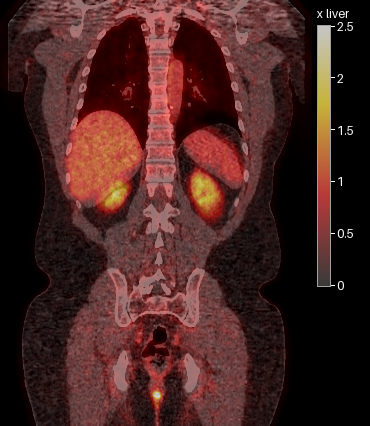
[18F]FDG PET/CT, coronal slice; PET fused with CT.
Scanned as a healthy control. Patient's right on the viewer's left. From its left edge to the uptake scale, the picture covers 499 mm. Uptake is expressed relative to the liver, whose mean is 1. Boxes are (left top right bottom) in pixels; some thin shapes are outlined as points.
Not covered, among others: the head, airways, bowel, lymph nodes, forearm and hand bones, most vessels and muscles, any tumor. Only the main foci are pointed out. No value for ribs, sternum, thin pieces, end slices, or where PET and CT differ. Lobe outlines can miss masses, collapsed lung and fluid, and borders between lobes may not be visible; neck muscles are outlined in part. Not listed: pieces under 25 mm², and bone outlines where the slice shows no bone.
The plane lies in the back part of the trunk.
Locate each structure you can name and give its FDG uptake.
Outlined structures:
Left kidney: (190 173 219 211); about 1.6 x liver
Right kidney: (104 189 126 210); about 1.6 x liver
Liver: (68 111 141 208); mean uptake on this slice 1.1 times the whole liver's mean
Lower lobe of the left lung: (174 50 239 145); about 0.3 x liver
Lower lobe of the right lung: (77 63 148 148); about 0.4 x liver
Upper lobe of the left lung: (174 19 226 71); about 0.3 x liver
Upper lobe of the right lung: (88 19 146 77); about 0.3 x liver
Spleen: (183 132 242 189); about 0.8 x liver
Aorta: (168 60 183 121); about 0.9 x liver
Left paraspinal muscles: (163 224 195 280) and (164 0 179 9); about 0.3 x liver
Right paraspinal muscles: (124 236 154 280) and (136 0 153 11); about 0.3 x liver
Left gluteus maximus: (204 309 245 425); about 0.3 x liver
Right gluteus maximus: (68 307 109 425); about 0.3 x liver
Left gluteus medius: (200 275 222 337); about 0.3 x liver
Right gluteus medius: (90 272 114 327); about 0.3 x liver
Left psoas muscle: (176 190 187 207)
Right psoas muscle: (130 184 144 219); about 0.2 x liver
Left iliac bone: (183 268 203 327); about 0.4 x liver
Left pelvic bone: (183 353 199 391); about 0.3 x liver
Right iliac bone: (108 268 130 327); about 0.4 x liver
Right pelvic bone: (113 351 128 390); about 0.3 x liver
Sacrum: (127 284 187 321) and (161 284 170 295); about 0.5 x liver
Left scapula: outline 239,0 248,0 246,1 246,2 244,4 242,8 238,10 238,11 235,15 235,27 239,32 246,32 246,39 244,43 242,44 240,44 236,39 236,35 235,34 235,22 234,20 231,17 230,17 229,15 227,14 224,14 223,12 218,11 217,9 215,9 214,8 204,8 203,6 201,6 199,5 199,4 201,4 202,6 207,6 208,4 210,4 210,6 211,7 215,7 215,8 218,10 228,10 229,9 232,9 233,7 236,5 236,4; about 0.3 x liver
Right scapula: outline 72,0 81,0 88,4 100,4 107,0 114,0 87,9 82,16 81,31 76,37 71,36 70,28 71,25 79,24 82,13; about 0.3 x liver
Vertebrae (parts of 17 levels): (154 0 163 8) and (136 6 180 21) and (147 20 154 37) and (164 20 170 31) and (149 38 168 53) and (148 54 168 68) and (148 70 167 84) and (149 85 166 97) and (149 100 168 112) and (148 114 171 126) and (146 129 173 142) and (146 146 173 161) and (145 164 174 181) and (147 183 156 195) and (164 183 171 195) and (143 203 179 232) and (146 223 150 233) and (169 224 172 232) and (155 233 162 246) and (155 252 161 264) and (143 269 162 283); about 0.6 x liver
Right ribs: (117 9 134 18) and (141 23 146 30) and (97 31 105 39) and (145 37 148 44) and (87 50 95 58) and (82 67 89 75) and (80 83 85 91) and (77 100 82 109) and (70 117 76 129) and (66 143 70 154) and (66 173 69 182) and (76 201 79 207)
Left ribs: (185 9 201 18) and (172 23 178 28) and (210 29 219 36) and (169 38 172 44) and (221 47 229 53) and (226 63 232 72) and (230 82 237 90) and (235 101 241 110) and (238 120 243 132) and (242 143 246 154) and (244 170 248 181) and (235 198 237 204)
Increased uptake in or close to the right kidney lies at (113 190 117 197); up to 2.2 x liver.
There is also increased uptake at (154 392 159 397) (peak above the display maximum of 2.5 x liver), outside the named organs.